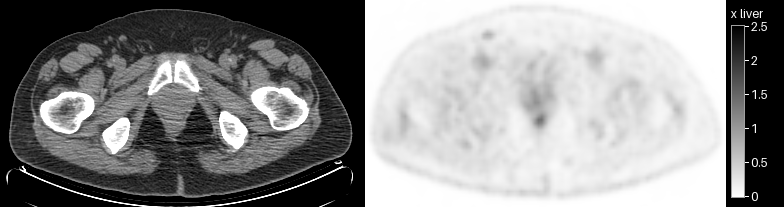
PET/CT with FDG, transverse slice; CT on the left, PET in inverted gray scale on the right.
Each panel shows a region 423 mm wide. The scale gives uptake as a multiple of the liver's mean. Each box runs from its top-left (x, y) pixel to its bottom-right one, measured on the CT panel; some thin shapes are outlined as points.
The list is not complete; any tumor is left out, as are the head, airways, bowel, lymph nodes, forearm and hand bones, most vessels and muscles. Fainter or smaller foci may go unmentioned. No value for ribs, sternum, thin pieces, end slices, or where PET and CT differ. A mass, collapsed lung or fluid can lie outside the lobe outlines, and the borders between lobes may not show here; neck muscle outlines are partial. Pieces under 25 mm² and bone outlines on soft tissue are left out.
Pelvis.
Outlined structures:
- Left femoral artery: (229, 56) to (236, 63)
- Right femoral artery: (111, 56) to (117, 62)
- Left femoral vein: (219, 55) to (228, 65)
- Left gluteus maximus: (199, 130) to (308, 174); mean uptake 0.2 times the liver's
- Right gluteus maximus: (39, 131) to (156, 174); mean uptake 0.3 times the liver's
- Left iliopsoas: (245, 60) to (269, 81); mean uptake 0.3 times the liver's
- Right iliopsoas: (81, 68) to (103, 90); mean uptake 0.3 times the liver's
- Left ischium: (219, 111) to (246, 149); mean uptake 0.4 times the liver's
- Left pubic bone: (174, 60) to (198, 91); mean uptake 0.5 times the liver's
- Right ischium: (103, 118) to (129, 153); mean uptake 0.5 times the liver's
- Right pubic bone: (148, 61) to (171, 94); mean uptake 0.6 times the liver's
- Left femur: (250, 85) to (308, 129); mean uptake 0.3 times the liver's
- Right femur: (40, 91) to (94, 133); mean uptake 0.3 times the liver's